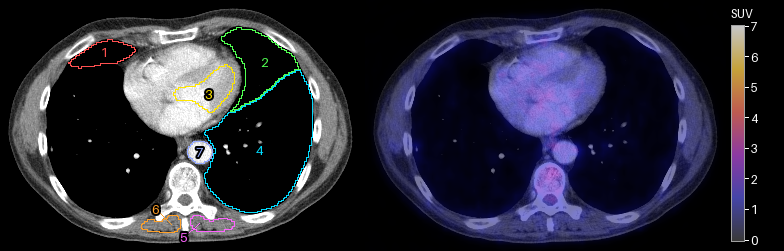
[18F]FDG PET/CT, transverse slice; left: CT; right: fused PET/CT.
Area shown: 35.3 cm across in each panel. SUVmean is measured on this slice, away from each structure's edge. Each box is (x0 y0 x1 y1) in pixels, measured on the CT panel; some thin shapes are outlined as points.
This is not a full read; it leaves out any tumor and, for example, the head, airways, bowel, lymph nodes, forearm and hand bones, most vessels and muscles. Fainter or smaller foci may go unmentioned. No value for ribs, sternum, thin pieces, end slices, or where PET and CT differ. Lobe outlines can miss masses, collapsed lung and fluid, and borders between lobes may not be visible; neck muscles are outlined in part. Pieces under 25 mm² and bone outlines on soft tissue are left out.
Thoracic level.
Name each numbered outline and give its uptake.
1: right middle lobe, SUVmean 0.4
2: left upper lobe, SUVmean 0.2
3: left ventricle, SUVmean 1.5
4: left lower lobe, SUVmean 0.3
5: left deep back muscles, SUVmean 0.8
6: right deep back muscles, SUVmean 0.9
7: aorta, SUVmean 1.6
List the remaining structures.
Right lower lobe: (47 64 175 217); SUVmean 0.3
Myocardium: outline 218,55 240,59 244,67 244,85 237,103 220,117 213,117 210,113 233,89 235,72 231,66 227,63 219,65 194,85 173,87 185,73; SUVmean 1.0
Left atrium: (158 101 209 134); SUVmean 1.6
Right atrium: (121 64 166 125); SUVmean 1.4
Right ventricle: (145 42 218 89); SUVmean 1.4
Sternum: (159 28 196 43)
Vertebrae (parts of two levels): (155 162 215 220) and (182 218 187 229); SUVmean 1.9
Right ribs: (65 39 89 58) and (41 87 49 109) and (39 133 46 155) and (50 176 67 203) and (101 218 134 228)
Left ribs: (269 33 295 51) and (309 78 318 100) and (313 119 320 143) and (296 164 309 191) and (241 212 272 222)